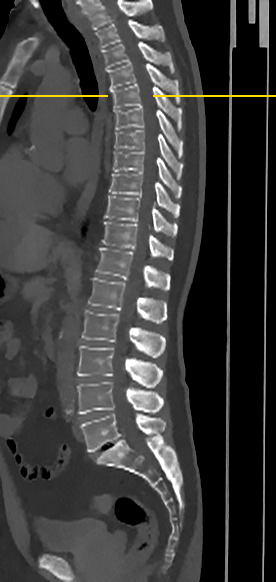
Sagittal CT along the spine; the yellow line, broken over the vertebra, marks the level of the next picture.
The line crosses the T5 vertebral body.
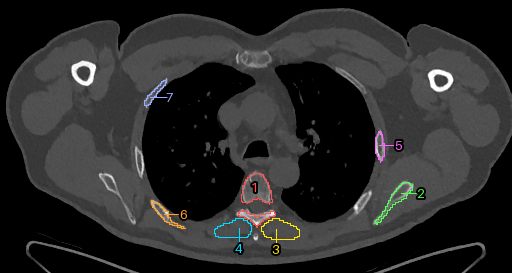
Axial CT, bone window.
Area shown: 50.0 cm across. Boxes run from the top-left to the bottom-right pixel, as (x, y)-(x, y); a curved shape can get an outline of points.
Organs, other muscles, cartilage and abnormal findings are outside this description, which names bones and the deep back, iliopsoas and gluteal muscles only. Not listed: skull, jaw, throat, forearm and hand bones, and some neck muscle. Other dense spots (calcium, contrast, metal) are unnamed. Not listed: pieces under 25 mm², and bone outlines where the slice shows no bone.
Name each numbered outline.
1: T5
2: left scapula
3: left paraspinal muscles
4: right paraspinal muscles
5: left rib 4
6: right rib 5
7: right rib 3
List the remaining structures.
Left rib 3: (335, 68)-(365, 93)
Left rib 5: (349, 191)-(371, 219)
Right rib 4: (135, 146)-(143, 177)
Sternum: (239, 51)-(271, 67)
Left humerus: (428, 68)-(453, 90)
Right humerus: (70, 59)-(95, 84)
Right scapula: outline (103, 173) (109, 174) (114, 179) (120, 198) (131, 213) (134, 222) (130, 222) (120, 199) (104, 187) (100, 179) (100, 174)